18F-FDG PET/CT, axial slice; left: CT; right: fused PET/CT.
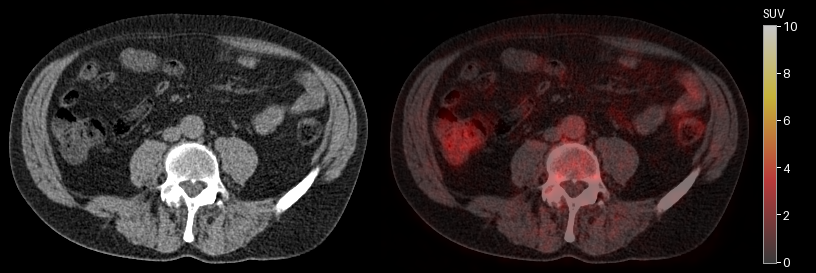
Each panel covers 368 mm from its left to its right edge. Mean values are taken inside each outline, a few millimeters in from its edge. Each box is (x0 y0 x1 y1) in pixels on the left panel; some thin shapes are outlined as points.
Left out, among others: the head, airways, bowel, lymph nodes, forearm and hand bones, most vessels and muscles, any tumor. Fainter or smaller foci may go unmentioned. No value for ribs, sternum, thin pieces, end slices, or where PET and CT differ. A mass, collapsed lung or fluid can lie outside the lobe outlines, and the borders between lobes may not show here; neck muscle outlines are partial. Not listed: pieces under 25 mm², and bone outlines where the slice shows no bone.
Level of the iliac crests.
| Structure | Location | Uptake |
|---|---|---|
| aorta | (179 115 204 138) | SUVmean about 1.8 |
| inferior vena cava | (164 127 180 140) | - |
| left deep back muscles | (198 204 263 252) | SUVmean about 0.8 |
| right deep back muscles | (117 203 183 249) | SUVmean about 0.8 |
| left psoas | (218 138 255 182) | SUVmean about 0.8 |
| right psoas | (131 141 164 183) | SUVmean about 0.6 |
| left ilium | outline 316,167 318,171 314,180 294,203 278,214 271,211 285,193 297,186 | SUVmean about 0.7 |
| vertebra | outline 182,144 198,144 212,153 218,177 227,192 227,197 216,191 213,202 204,203 195,210 190,242 184,239 188,219 184,196 173,195 167,202 162,199 161,190 156,188 167,180 168,155 | SUVmean about 2.0 |